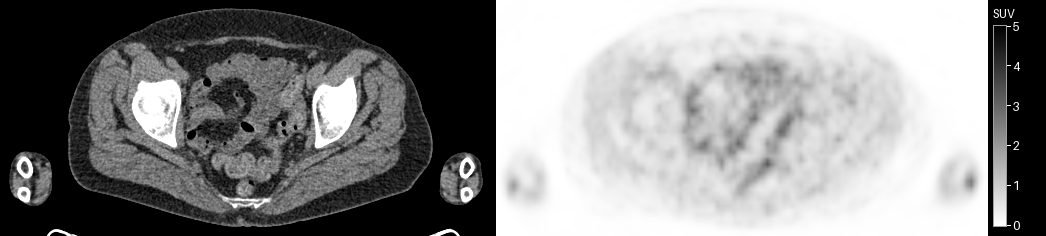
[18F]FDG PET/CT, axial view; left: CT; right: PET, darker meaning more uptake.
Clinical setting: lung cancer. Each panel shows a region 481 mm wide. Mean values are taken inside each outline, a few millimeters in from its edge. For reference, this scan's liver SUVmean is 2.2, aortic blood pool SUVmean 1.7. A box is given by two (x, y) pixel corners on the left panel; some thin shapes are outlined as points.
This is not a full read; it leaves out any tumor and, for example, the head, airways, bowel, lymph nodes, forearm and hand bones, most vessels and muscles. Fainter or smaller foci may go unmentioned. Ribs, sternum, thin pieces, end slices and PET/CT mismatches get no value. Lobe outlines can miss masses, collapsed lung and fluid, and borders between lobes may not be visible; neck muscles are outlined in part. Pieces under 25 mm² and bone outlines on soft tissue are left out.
Pelvis.
Anatomy and uptake:
- Left external iliac or femoral artery: (316, 61)-(326, 73)
- Right external iliac or femoral artery: (166, 57)-(176, 67)
- Left external iliac or femoral vein: (307, 66)-(318, 85)
- Right external iliac or femoral vein: (174, 64)-(187, 80)
- Left gluteus maximus: outline (390, 138) (395, 140) (396, 159) (389, 167) (351, 180) (298, 207) (277, 207) (280, 195) (303, 175) (337, 155); mean SUV 0.7
- Right gluteus maximus: outline (94, 131) (186, 172) (215, 194) (221, 200) (221, 207) (215, 211) (207, 210) (147, 183) (100, 170) (91, 159); mean SUV 0.7
- Left gluteus medius: (356, 78)-(401, 142); mean SUV 0.8
- Right gluteus medius: (90, 71)-(121, 137); mean SUV 0.8
- Left gluteus minimus: outline (368, 74) (376, 78) (375, 103) (359, 130) (344, 139) (364, 100) (365, 77); mean SUV 0.8
- Right gluteus minimus: outline (120, 78) (125, 102) (129, 104) (130, 111) (144, 134) (137, 133) (125, 122) (114, 102) (114, 91); mean SUV 0.8
- Left iliopsoas muscle: (320, 54)-(367, 83); mean SUV 0.8
- Right iliopsoas muscle: (134, 49)-(173, 79); mean SUV 0.9
- Left iliac bone and acetabulum: (313, 77)-(356, 148); mean SUV 0.9
- Right iliac bone and acetabulum: (134, 80)-(181, 147); mean SUV 0.6
- Coccyx or lowest sacrum: (222, 197)-(269, 207)
- Right femur: (146, 101)-(155, 109)